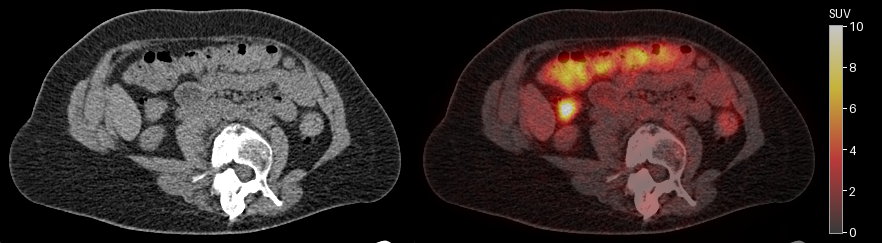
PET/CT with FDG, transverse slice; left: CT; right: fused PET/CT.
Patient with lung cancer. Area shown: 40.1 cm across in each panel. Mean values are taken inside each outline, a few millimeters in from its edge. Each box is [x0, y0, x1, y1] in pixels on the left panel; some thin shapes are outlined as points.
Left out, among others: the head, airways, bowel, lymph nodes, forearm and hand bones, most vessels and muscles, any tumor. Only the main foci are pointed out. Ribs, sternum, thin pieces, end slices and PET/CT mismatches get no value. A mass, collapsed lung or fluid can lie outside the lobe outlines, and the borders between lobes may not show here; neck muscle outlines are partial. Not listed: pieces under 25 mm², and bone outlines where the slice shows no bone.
Abdominal level.
On this slice:
Right kidney: [141, 126, 163, 148]
Liver: [107, 83, 140, 139]; SUVmean about 1.9
Aorta: [250, 112, 271, 128]; SUVmean about 1.4
Left deep back muscles: [244, 196, 280, 218] and [281, 188, 297, 204]; SUVmean about 0.8
Right deep back muscles: [161, 174, 217, 212]; SUVmean about 0.6
Left psoas: [270, 129, 286, 179]; SUVmean about 0.8
Right psoas: [175, 117, 206, 161]; SUVmean about 0.9
Vertebrae (parts of two levels): [212, 125, 246, 165] and [219, 136, 280, 218] and [212, 171, 228, 193] and [193, 174, 203, 179]; SUVmean about 1.1
There is also increased uptake at [132, 45, 262, 122] (peak over SUV 10, where the scale ends).